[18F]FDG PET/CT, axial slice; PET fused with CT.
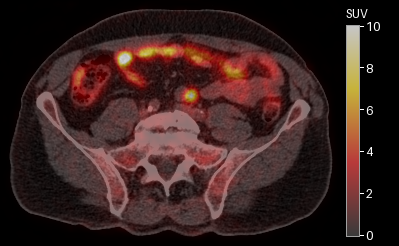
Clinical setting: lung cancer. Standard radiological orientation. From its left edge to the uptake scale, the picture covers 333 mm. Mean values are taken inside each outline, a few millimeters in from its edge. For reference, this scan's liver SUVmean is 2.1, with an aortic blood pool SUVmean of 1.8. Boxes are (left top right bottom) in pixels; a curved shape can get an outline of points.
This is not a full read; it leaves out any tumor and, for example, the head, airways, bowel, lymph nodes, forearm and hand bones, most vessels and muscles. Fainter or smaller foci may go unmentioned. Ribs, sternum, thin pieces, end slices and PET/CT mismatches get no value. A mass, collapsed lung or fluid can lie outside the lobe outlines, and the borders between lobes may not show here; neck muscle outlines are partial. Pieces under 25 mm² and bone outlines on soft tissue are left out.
Pelvic level.
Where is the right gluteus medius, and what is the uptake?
Outline 39,116 43,116 61,138 98,171 103,179 103,189 98,192 85,189 64,178 51,166 45,152; SUVmean about 0.5.
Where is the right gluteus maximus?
At (78 194 101 207).
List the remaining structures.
Left gluteus maximus: (230 194 255 209)
Right iliac vein: (138 110 147 119)
Left deep back muscles: (173 185 204 223); SUVmean about 0.6
Right deep back muscles: (128 185 161 221); SUVmean about 0.7
Left iliac vein: (176 104 201 119)
Right ilium: outline 42,92 52,95 61,125 88,149 102,149 118,172 127,193 119,217 111,212 106,198 108,190 96,165 40,111 36,99; SUVmean about 1.4
Right iliac artery: (147 99 158 110)
Left iliopsoas: (205 105 280 147); SUVmean about 0.8
Left ilium: outline 298,99 304,99 310,107 307,115 241,165 228,182 221,214 212,218 205,201 212,175 225,163 231,150 258,149 270,141 282,128; SUVmean about 1.5
Left iliac artery: (196 110 204 118)
Right iliopsoas: (64 99 135 146); SUVmean about 0.7
Vertebra: (140 112 198 131)
Left gluteus medius: (233 124 303 190); SUVmean about 0.6
Sacrum: (106 132 227 195); SUVmean about 1.6
There is increased uptake outside the named organs at (219 60 245 80), (184 88 197 102) and (74 69 84 85) (brightest of these: peak over SUV 10, where the scale ends). Uptake is also increased at (117 46 212 83) (peak over SUV 10, where the scale ends).